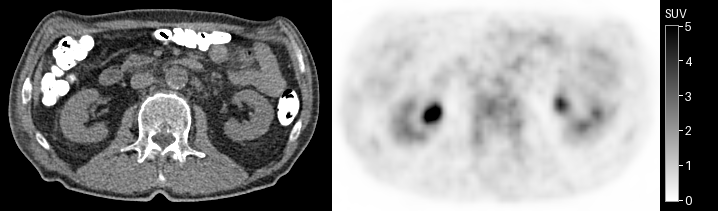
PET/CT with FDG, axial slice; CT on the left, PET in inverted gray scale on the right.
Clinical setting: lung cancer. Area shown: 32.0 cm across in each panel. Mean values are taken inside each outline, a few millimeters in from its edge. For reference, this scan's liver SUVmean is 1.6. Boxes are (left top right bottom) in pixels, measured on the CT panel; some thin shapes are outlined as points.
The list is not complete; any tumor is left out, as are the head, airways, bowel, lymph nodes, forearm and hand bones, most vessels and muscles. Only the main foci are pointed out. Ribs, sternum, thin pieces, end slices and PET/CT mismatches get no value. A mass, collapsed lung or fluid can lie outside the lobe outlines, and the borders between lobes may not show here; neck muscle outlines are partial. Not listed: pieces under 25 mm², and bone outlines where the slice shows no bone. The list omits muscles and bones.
The slice passes through the abdomen.
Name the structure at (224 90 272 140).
Left kidney, mean SUV 1.9, above the liver.
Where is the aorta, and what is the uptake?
At (165 67 187 87); mean SUV 1.3, below the liver.
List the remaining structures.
Liver: (36 64 41 79)
IVC: (130 73 153 87); mean SUV 1.3, below the liver
Right kidney: (59 88 107 141); mean SUV 1.9, above the liver
Pancreas: (122 54 152 70); mean SUV 1.0, below the liver
On PET there is increased uptake at (92 105 108 122), in or next to the right kidney (peak above the display maximum of SUV 5).